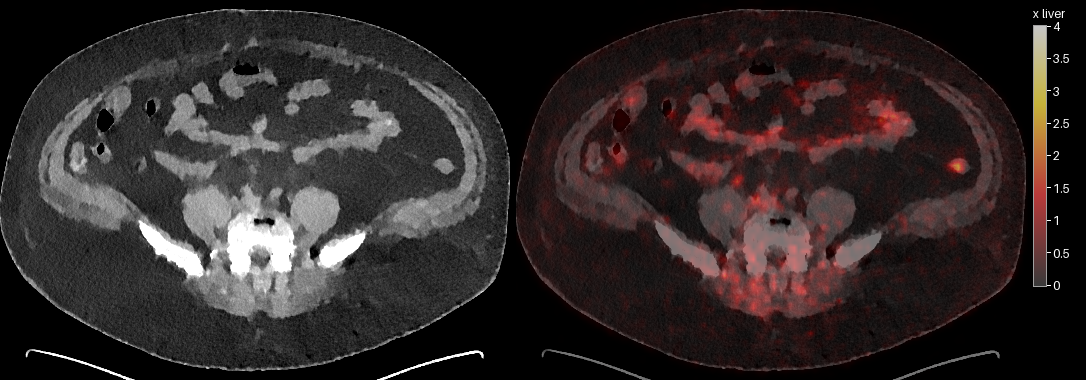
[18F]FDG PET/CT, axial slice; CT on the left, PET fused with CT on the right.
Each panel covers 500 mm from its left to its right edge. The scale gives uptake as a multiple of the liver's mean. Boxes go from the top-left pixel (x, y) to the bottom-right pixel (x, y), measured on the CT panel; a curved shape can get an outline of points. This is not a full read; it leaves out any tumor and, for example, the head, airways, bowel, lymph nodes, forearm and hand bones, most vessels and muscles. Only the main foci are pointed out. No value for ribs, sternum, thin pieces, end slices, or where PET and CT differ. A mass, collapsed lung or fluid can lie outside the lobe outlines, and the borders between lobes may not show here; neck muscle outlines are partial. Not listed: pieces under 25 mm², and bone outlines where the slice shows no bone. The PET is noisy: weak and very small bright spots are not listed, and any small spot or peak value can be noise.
Lower abdomen, at the iliac crests.
| Structure | Location | Uptake |
|---|---|---|
| left iliac artery | (269, 188) to (280, 199) | - |
| right iliac artery | (241, 185) to (251, 196) | - |
| left iliac vein | (246, 197) to (259, 206) | - |
| right iliac vein | (231, 197) to (245, 209) | - |
| left deep back muscles | (269, 267) to (327, 315) | mean uptake 0.6 times the liver's |
| right deep back muscles | (201, 267) to (257, 312) | mean uptake 0.8 times the liver's |
| left psoas | (292, 190) to (336, 239) | mean uptake 0.2 times the liver's |
| right psoas | (184, 188) to (230, 239) | mean uptake 0.2 times the liver's |
| right iliopsoas | (175, 240) to (187, 246) | - |
| left ilium | (319, 232) to (369, 268) | mean uptake 0.2 times the liver's |
| right ilium | outline (138, 219) (172, 246) (197, 256) (200, 275) (187, 274) (174, 260) (156, 252) (141, 235) | mean uptake 0.3 times the liver's |
| vertebrae (parts of two levels) | (210, 221) to (309, 271) and (275, 262) to (283, 271) and (239, 264) to (248, 271) | mean uptake 0.5 times the liver's |
There is increased uptake outside the named organs at (439, 164) to (443, 169) (peak uptake 2.4 times the liver's mean).